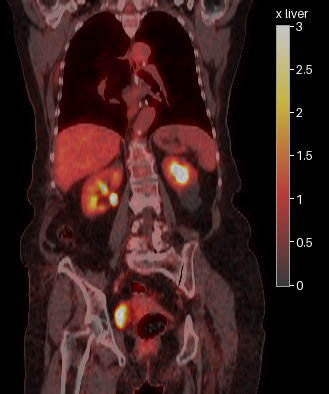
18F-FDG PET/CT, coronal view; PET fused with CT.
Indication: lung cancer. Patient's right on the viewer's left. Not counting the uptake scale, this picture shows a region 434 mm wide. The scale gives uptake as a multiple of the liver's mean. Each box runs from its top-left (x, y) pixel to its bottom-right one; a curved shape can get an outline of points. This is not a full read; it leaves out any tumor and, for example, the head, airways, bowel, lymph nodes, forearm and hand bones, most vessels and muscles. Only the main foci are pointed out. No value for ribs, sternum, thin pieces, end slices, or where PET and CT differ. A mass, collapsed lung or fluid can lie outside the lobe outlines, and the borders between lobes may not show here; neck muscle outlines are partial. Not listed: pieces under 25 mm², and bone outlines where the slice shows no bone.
The plane lies in the middle of the trunk.
Structures:
- Right adrenal gland: (116, 150) to (120, 155)
- Urinary bladder: (116, 316) to (121, 321)
- Left kidney: (162, 156) to (197, 193); mean uptake 1.4 times the liver's
- Right kidney: (81, 163) to (122, 218); mean uptake 1.2 times the liver's
- Liver: (54, 125) to (118, 193); here 1.1 times the whole liver's mean
- Left lower lobe: (146, 66) to (211, 137); mean uptake 0.2 times the liver's
- Right lower lobe: (59, 94) to (126, 137) and (113, 59) to (129, 96); mean uptake 0.3 times the liver's
- Right middle lobe: (62, 84) to (96, 99)
- Left upper lobe: (135, 13) to (195, 71); mean uptake 0.1 times the liver's
- Right upper lobe: (64, 13) to (129, 87); mean uptake 0.2 times the liver's
- Spleen: (153, 125) to (214, 171); mean uptake 0.7 times the liver's
- Left atrium: (124, 94) to (134, 102)
- Aorta: (133, 106) to (154, 137) and (132, 44) to (150, 58); mean uptake 0.7 times the liver's
- Pulmonary artery: (149, 66) to (159, 80)
- Left gluteus maximus: (209, 275) to (236, 380); mean uptake 0.2 times the liver's
- Left gluteus medius: (195, 250) to (211, 302); mean uptake 0.2 times the liver's
- Right gluteus medius: (48, 275) to (72, 334); mean uptake 0.2 times the liver's
- Right gluteus minimus: (67, 285) to (85, 327); mean uptake 0.3 times the liver's
- Left psoas: (160, 184) to (174, 224)
- Right psoas: (111, 188) to (128, 255); mean uptake 0.3 times the liver's
- Right iliopsoas: (83, 272) to (104, 290); mean uptake 0.3 times the liver's
- Left ilium: (179, 241) to (197, 296); mean uptake 0.4 times the liver's
- Left hip bone: (177, 316) to (197, 365); mean uptake 0.3 times the liver's
- Right ilium, acetabulum and ischium: outline (65, 256) (68, 256) (72, 268) (81, 278) (88, 281) (89, 285) (93, 285) (94, 288) (102, 291) (113, 340) (117, 349) (124, 356) (124, 365) (119, 365) (118, 356) (110, 346) (105, 346) (104, 343) (100, 343) (98, 340) (98, 335) (100, 334) (99, 325) (88, 324) (86, 321) (87, 306) (81, 288) (75, 284) (72, 277) (68, 277) (63, 271) (58, 271) (59, 263) (65, 259); mean uptake 0.3 times the liver's
- Sacrum: (127, 250) to (182, 284); mean uptake 0.4 times the liver's
- Left clavicle: (175, 0) to (183, 5)
- Right clavicle: (75, 0) to (83, 2)
- Right femur: (61, 319) to (102, 393); mean uptake 0.2 times the liver's
- Left humerus: (201, 0) to (225, 18); mean uptake 0.1 times the liver's
- Right humerus: (37, 0) to (58, 18); mean uptake 0.3 times the liver's
- Left scapula: (201, 9) to (214, 24) and (188, 0) to (192, 8)
- Right scapula: (45, 0) to (76, 27); mean uptake 0.3 times the liver's
- Vertebrae (parts of 10 levels): (119, 0) to (124, 2) and (133, 0) to (139, 2) and (106, 0) to (124, 8) and (135, 0) to (152, 8) and (122, 16) to (138, 30) and (127, 31) to (134, 37) and (127, 144) to (150, 162) and (128, 159) to (156, 180) and (131, 181) to (159, 202) and (130, 200) to (159, 212) and (132, 222) to (138, 230) and (154, 222) to (167, 234) and (152, 231) to (172, 249) and (127, 238) to (149, 255); mean uptake 0.6 times the liver's
- Right ribs: (100, 6) to (105, 8) and (116, 13) to (120, 18) and (75, 22) to (81, 30) and (65, 44) to (68, 49) and (61, 63) to (63, 68) and (59, 78) to (62, 83) and (58, 94) to (61, 99) and (55, 109) to (58, 115) and (54, 128) to (57, 133) and (51, 153) to (53, 162) and (51, 181) to (54, 187)
- Left ribs: (141, 13) to (144, 18) and (178, 19) to (184, 24) and (189, 34) to (192, 40) and (194, 50) to (197, 55) and (196, 66) to (199, 71) and (198, 78) to (201, 83) and (201, 91) to (205, 99) and (207, 109) to (209, 118) and (212, 128) to (215, 137) and (216, 153) to (219, 158) and (218, 178) to (221, 187)
Increased uptake in or close to the urinary bladder lies at (115, 306) to (126, 327); peak above 3 times the liver's mean, the top of the scale. Increased uptake in or close to the left kidney lies at (171, 163) to (187, 183); peak above 3 times the liver's mean, the top of the scale. On PET there is increased uptake at (92, 197) to (96, 205), (99, 181) to (107, 193) and (110, 194) to (117, 205), in or next to the right kidney (brightest of these: peak above 3 times the liver's mean, the top of the scale).